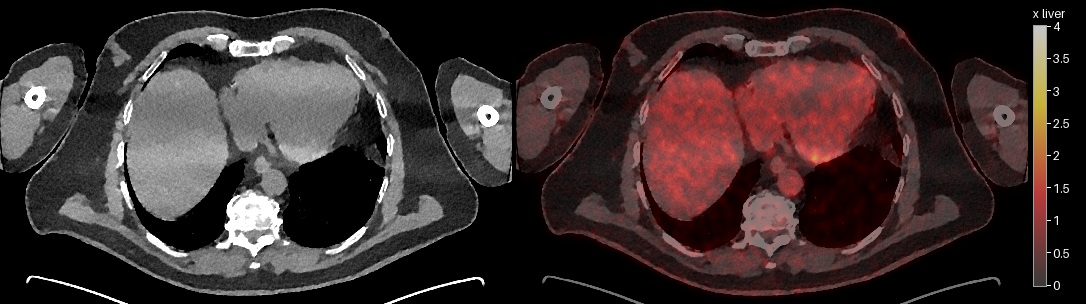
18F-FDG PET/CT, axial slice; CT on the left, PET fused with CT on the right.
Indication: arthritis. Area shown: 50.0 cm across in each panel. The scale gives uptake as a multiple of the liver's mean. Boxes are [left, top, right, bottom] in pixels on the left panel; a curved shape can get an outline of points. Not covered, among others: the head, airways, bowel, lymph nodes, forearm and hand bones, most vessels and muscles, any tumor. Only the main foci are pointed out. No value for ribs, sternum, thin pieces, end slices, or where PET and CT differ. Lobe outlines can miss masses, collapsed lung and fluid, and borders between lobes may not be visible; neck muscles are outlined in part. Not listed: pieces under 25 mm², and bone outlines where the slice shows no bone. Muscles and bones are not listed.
Lower chest and upper abdomen.
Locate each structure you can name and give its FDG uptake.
Liver, [126, 67, 228, 218], here 1.0 times the whole liver's mean. The left lower lobe is at [284, 147, 384, 247], mean uptake 0.2 times the liver's. The right lower lobe is at outline 238,162 241,165 240,181 226,204 221,232 209,243 195,249 179,249 153,235 136,215 127,185 143,213 164,224 178,224 206,200 226,168, mean uptake 0.2 times the liver's. Right middle lobe: [169, 44, 198, 55]. The left upper lobe is at [382, 144, 387, 152]. Myocardium, outline 329,65 342,66 356,77 359,83 356,107 334,141 320,155 310,159 291,158 275,138 272,114 298,80, mean uptake 0.8 times the liver's. The right atrium is at [220, 88, 263, 138], mean uptake 1.0 times the liver's. Left ventricle [280, 72, 351, 148]: mean uptake 1.0 times the liver's. Right ventricle [235, 57, 325, 119]: mean uptake 0.9 times the liver's. Aorta [261, 170, 286, 193]: mean uptake 0.9 times the liver's. Inferior vena cava: [236, 137, 257, 150].